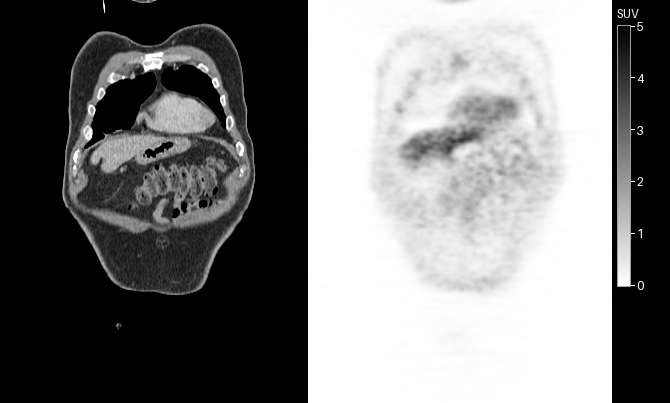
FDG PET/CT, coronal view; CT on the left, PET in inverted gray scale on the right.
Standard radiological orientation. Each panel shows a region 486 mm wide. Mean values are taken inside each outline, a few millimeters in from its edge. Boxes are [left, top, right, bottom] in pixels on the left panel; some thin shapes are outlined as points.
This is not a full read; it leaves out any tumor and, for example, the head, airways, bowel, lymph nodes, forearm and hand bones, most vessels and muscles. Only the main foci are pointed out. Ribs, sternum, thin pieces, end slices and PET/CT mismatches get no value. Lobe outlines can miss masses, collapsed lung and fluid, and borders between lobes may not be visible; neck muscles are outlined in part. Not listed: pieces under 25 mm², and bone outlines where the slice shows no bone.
The plane lies in the front part of the trunk.
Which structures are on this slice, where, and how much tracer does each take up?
Structures:
Liver: [89, 135, 163, 173]; mean SUV 2.5
Middle lobe of the right lung: [86, 94, 148, 145]; mean SUV 0.2
Upper lobe of the left lung: outline 181,66 193,66 210,79 219,96 219,104 222,107 222,113 225,118 224,126 216,112 200,96 164,85 161,77 165,69 171,67 173,71 177,71; mean SUV 0.4
Upper lobe of the right lung: [100, 73, 154, 102]; mean SUV 0.3
Stomach with its contents: [135, 137, 189, 164]; mean SUV 1.0
Heart muscle: [198, 107, 214, 125]
Right ventricle: [147, 92, 205, 134]; mean SUV 1.9
Sternum: [142, 52, 162, 70]
Right ribs: [110, 73, 114, 81] and [96, 88, 103, 98] and [88, 105, 94, 113] and [84, 127, 91, 140] and [73, 150, 78, 160]
Left ribs: [198, 64, 207, 70] and [212, 79, 218, 87] and [220, 96, 224, 104] and [226, 116, 232, 130] and [236, 142, 242, 155]